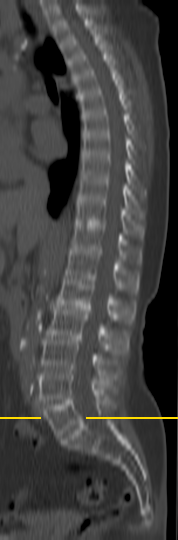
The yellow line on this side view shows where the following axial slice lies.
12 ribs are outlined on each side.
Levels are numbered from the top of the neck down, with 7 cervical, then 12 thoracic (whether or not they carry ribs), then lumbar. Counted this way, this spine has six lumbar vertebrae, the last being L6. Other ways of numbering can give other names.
The line runs through the body of L6.
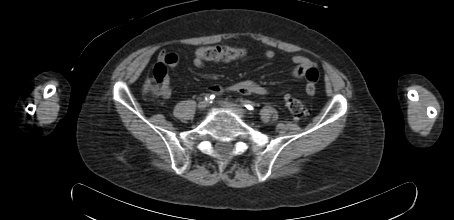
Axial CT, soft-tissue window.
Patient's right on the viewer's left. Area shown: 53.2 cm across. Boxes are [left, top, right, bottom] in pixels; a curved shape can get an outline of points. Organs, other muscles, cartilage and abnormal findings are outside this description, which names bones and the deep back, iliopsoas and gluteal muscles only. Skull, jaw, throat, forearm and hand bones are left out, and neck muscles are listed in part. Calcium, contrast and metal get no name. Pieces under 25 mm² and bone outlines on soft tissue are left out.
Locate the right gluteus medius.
Outline 118,104 161,140 167,150 166,159 130,131 116,109.
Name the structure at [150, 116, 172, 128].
Right iliacus.
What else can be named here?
Right gluteus maximus: [154, 162, 168, 169]
Sacrum: [253, 132, 267, 145] and [180, 132, 194, 143] and [199, 143, 211, 154] and [236, 145, 245, 153]
L6 vertebra: [189, 111, 255, 140]
Left gluteus maximus: [276, 164, 299, 175]
Right psoas: [174, 101, 195, 120]
Left psoas: [260, 107, 276, 122]
Left gluteus medius: outline 338,119 342,120 340,131 321,149 288,164 277,164 281,154 290,145
Left iliacus: outline 324,108 320,118 313,125 297,132 277,134 277,130 285,124 306,125
Left ilium: outline 337,95 345,100 344,113 332,122 286,144 274,159 269,174 265,179 259,180 256,163 270,142 311,129
Right ilium: outline 117,82 125,84 132,101 146,119 174,134 187,158 181,173 177,173 172,167 170,153 160,135 114,98 114,86
Right deep back muscles: [186, 156, 216, 183]
Left deep back muscles: [226, 160, 254, 186]